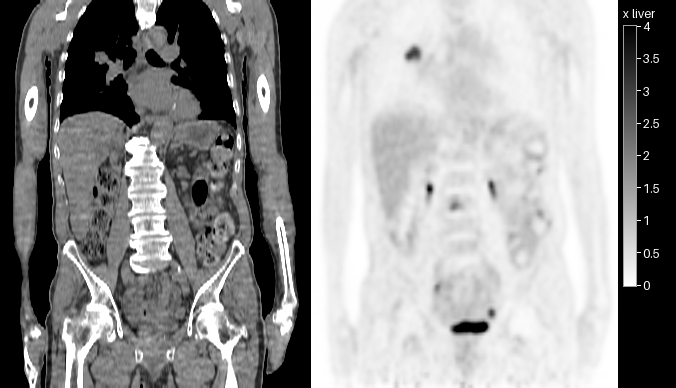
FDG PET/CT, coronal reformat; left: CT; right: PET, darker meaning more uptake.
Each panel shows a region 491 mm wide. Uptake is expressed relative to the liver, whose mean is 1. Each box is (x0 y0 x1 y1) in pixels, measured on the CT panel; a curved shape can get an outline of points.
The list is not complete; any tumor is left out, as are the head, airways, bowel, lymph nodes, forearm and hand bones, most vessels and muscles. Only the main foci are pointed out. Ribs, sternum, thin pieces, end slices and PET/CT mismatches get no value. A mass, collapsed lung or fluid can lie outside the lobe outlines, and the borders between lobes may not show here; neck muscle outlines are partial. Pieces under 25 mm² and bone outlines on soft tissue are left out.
The plane lies in the middle of the trunk.
[{"structure": "left adrenal gland", "location": "(170 144 176 149)"}, {"structure": "urinary bladder", "location": "(139 319 176 331)", "uptake": "peak above 4 times the liver's mean, the top of the scale"}, {"structure": "liver", "location": "(59 113 124 240)", "uptake": "mean uptake on this slice 1.0 times the whole liver's mean"}, {"structure": "left lower lobe", "location": "(196 84 235 127)", "uptake": "mean uptake 0.2 times the liver's"}, {"structure": "right lower lobe", "location": "(60 81 138 124)", "uptake": "mean uptake 0.3 times the liver's"}, {"structure": "right middle lobe", "location": "(63 66 105 87)", "uptake": "mean uptake 0.2 times the liver's"}, {"structure": "left upper lobe", "location": "(156 0 226 93)", "uptake": "mean uptake 0.2 times the liver's"}, {"structure": "right upper lobe", "location": "(66 0 137 71)", "uptake": "mean uptake 0.2 times the liver's"}, {"structure": "stomach", "location": "(176 122 219 149)", "uptake": "mean uptake 0.7 times the liver's"}, {"structure": "myocardium", "location": "(169 91 200 118)"}, {"structure": "left atrium", "location": "(130 72 173 109)", "uptake": "mean uptake 0.8 times the liver's"}, {"structure": "left ventricle", "location": "(171 100 189 112)"}, {"structure": "aorta", "location": "(150 119 172 143) and (149 25 166 46)", "uptake": "mean uptake 0.8 times the liver's"}, {"structure": "left iliac artery", "location": "(178 266 184 277)"}, {"structure": "left iliac vein", "location": "outline 171,260 175,260 177,263 177,271 181,277 186,278 188,293 183,293 182,288 180,287 179,278 172,271 170,265"}, {"structure": "right iliac vein", "location": "(122 263 129 284)"}, {"structure": "portal and splenic vein", "location": "(190 153 195 155)"}, {"structure": "pulmonary artery", "location": "(161 47 177 62) and (121 72 125 74)", "uptake": "mean uptake 0.7 times the liver's"}, {"structure": "left gluteus medius", "location": "(233 257 254 315)", "uptake": "mean uptake 0.3 times the liver's"}, {"structure": "right gluteus medius", "location": "(53 257 74 321)", "uptake": "mean uptake 0.4 times the liver's"}, {"structure": "left gluteus minimus", "location": "(221 269 238 318)", "uptake": "mean uptake 0.3 times the liver's"}, {"structure": "right gluteus minimus", "location": "(68 266 89 315)", "uptake": "mean uptake 0.4 times the liver's"}, {"structure": "left iliopsoas", "location": "outline 165,175 170,178 176,199 186,219 192,238 195,265 198,271 218,266 225,259 226,253 228,253 222,268 216,271 209,278 209,281 205,281 200,287 194,287 193,282 190,281 174,246 174,232 169,224 169,210 165,202 169,190 164,180 and (217 354 220 359)", "uptake": "mean uptake 0.3 times the liver's"}, {"structure": "right iliopsoas", "location": "outline 122,181 125,181 126,185 124,193 128,207 129,231 123,256 115,275 115,281 112,287 108,287 104,281 101,281 100,277 97,277 93,271 87,268 86,263 96,269 97,266 105,266 108,262 106,244 116,212", "uptake": "mean uptake 0.4 times the liver's"}, {"structure": "left ilium and acetabulum", "location": "outline 234,241 239,241 242,244 243,252 225,275 220,288 218,299 222,312 207,312 203,318 193,321 192,334 188,334 189,316 196,294 228,262", "uptake": "mean uptake 0.3 times the liver's"}, {"structure": "left inferior pubic (ischiopubic) ramus", "location": "(166 347 174 359)"}, {"structure": "right ilium and acetabulum", "location": "outline 67,241 74,241 81,262 107,285 118,313 121,337 117,334 116,325 111,324 105,315 100,315 99,312 89,312 87,309 91,303 92,294 86,284 84,275 76,263 69,259 66,252 63,252", "uptake": "mean uptake 0.4 times the liver's"}, {"structure": "right inferior pubic (ischiopubic) ramus", "location": "(135 350 142 362)"}, {"structure": "sacrum", "location": "(134 266 149 271)"}, {"structure": "left femur", "location": "(196 310 245 387)", "uptake": "mean uptake 0.2 times the liver's"}, {"structure": "right femur", "location": "(62 310 113 387)", "uptake": "mean uptake 0.3 times the liver's"}, {"structure": "left humerus", "location": "(257 75 269 112)", "uptake": "mean uptake 0.2 times the liver's"}, {"structure": "right humerus", "location": "(25 88 37 121)", "uptake": "mean uptake 0.2 times the liver's"}, {"structure": "left scapula", "location": "(226 0 240 12)"}, {"structure": "right scapula", "location": "outline 67,0 72,0 72,2 70,2 67,6 65,18 63,19 63,21 57,21 56,16 58,15 58,13 64,12"}, {"structure": "vertebrae (parts of 8 levels)", "location": "(137 0 155 18) and (138 16 151 24) and (140 138 147 143) and (131 147 157 165) and (129 169 160 190) and (130 194 162 212) and (132 216 167 237) and (132 238 169 259)", "uptake": "mean uptake 0.7 times the liver's"}, {"structure": "right ribs", "location": "(78 6 85 18) and (67 31 72 40) and (62 53 66 62) and (59 72 64 80) and (56 94 62 105) and (54 119 58 130) and (55 147 58 159) and (59 175 63 184)"}, {"structure": "left ribs", "location": "(158 0 161 5) and (212 13 218 24) and (221 34 225 43) and (225 53 229 62) and (227 75 232 87) and (233 100 238 115) and (237 135 240 149) and (235 160 239 171)"}]
Focal uptake in the right lung field, in or next to the right upper lobe, at (94 47 109 58): peak uptake 3.1 times the liver's mean.
There is increased uptake outside the named organs at (178 310 182 315) and (125 285 127 287) (brightest of these: peak uptake 3.0 times the liver's mean). Uptake is also increased at (178 181 183 196) and (116 185 121 193) (brightest of these: peak above 4 times the liver's mean, the top of the scale).